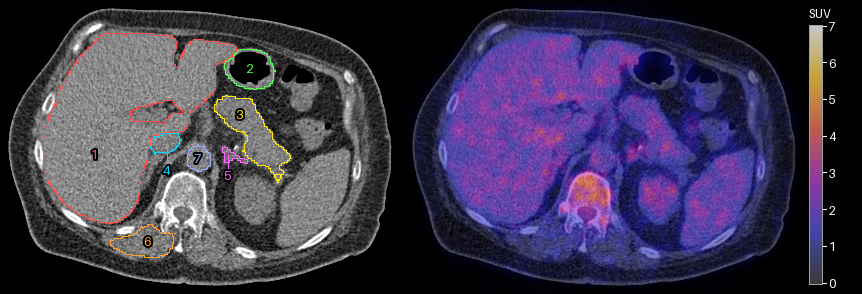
18F-FDG PET/CT, transverse slice; left: CT; right: fused PET/CT.
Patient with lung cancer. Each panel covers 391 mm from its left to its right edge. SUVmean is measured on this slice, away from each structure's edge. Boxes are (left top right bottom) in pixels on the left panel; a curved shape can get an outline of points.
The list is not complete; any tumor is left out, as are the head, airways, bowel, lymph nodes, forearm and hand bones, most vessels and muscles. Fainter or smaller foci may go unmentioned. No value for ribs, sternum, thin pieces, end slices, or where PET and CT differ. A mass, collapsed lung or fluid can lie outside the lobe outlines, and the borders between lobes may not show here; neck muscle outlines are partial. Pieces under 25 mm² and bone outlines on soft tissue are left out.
Abdomen.
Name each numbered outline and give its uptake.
1: liver, SUVmean 2.1
2: stomach, SUVmean 0.8
3: pancreas, SUVmean 2.0
4: inferior vena cava, SUVmean 1.7
5: left adrenal gland
6: right deep back muscles, SUVmean 1.0
7: aorta, SUVmean 2.0
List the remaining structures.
Right adrenal gland: (140 155 163 183)
Left kidney: (234 176 275 223); SUVmean 2.4
Spleen: (277 149 350 246); SUVmean 2.0
Portal and splenic vein: (130 109 167 120)
Left deep back muscles: (187 232 239 266); SUVmean 0.8
Vertebrae (parts of two levels): (160 172 206 235) and (176 244 181 251); SUVmean 3.5
Right ribs: (43 93 53 111) and (34 139 41 165) and (154 205 159 215) and (62 209 86 225) and (116 227 132 232)
Left ribs: (354 161 360 178) and (299 227 330 248) and (237 247 255 257)